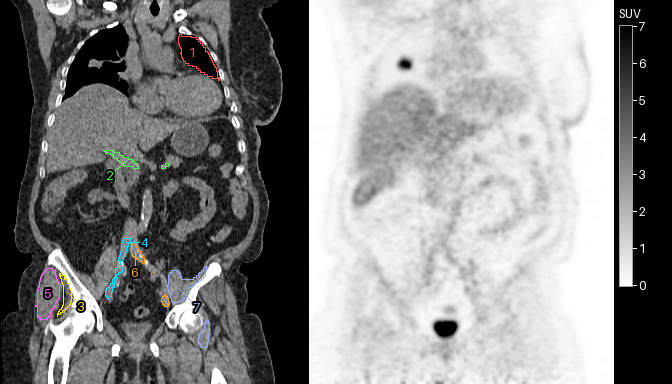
[18F]FDG PET/CT, coronal view; CT on the left, PET in inverted gray scale on the right.
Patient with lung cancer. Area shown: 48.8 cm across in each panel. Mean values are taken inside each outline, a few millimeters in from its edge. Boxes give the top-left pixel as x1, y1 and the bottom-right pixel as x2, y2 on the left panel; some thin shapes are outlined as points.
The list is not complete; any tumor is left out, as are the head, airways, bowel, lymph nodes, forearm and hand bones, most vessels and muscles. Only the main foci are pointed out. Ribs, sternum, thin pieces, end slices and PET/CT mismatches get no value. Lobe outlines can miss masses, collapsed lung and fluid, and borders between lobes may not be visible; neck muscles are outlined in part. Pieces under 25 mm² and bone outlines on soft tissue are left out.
The plane lies in the middle of the trunk.
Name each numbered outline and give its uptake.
1: left upper lobe, SUVmean about 0.6
2: portal and splenic vein, SUVmean about 2.1
3: right gluteus minimus, SUVmean about 0.8
4: right iliac vein, SUVmean about 1.4
5: right gluteus medius, SUVmean about 1.0
6: left iliac vein
7: left iliopsoas, SUVmean about 0.9
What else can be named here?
Urinary bladder: x1=121 y1=320 x2=150 y2=336; peak over SUV 7, where the scale ends
Liver: x1=46 y1=84 x2=179 y2=171; SUVmean about 2.7
Right lower lobe: x1=63 y1=79 x2=93 y2=98 and x1=122 y1=92 x2=126 y2=95
Right middle lobe: x1=68 y1=67 x2=126 y2=91; SUVmean about 0.7
Right upper lobe: x1=70 y1=24 x2=126 y2=72; SUVmean about 0.6
Pancreas: x1=120 y1=167 x2=139 y2=186 and x1=166 y1=154 x2=181 y2=168; SUVmean about 1.7
Stomach: x1=171 y1=120 x2=208 y2=156; SUVmean about 0.9
Left thyroid lobe: x1=152 y1=0 x2=168 y2=23; SUVmean about 1.2
Right thyroid lobe: x1=137 y1=2 x2=151 y2=23; SUVmean about 1.5
Myocardium: outline 180,75 203,75 214,82 222,96 217,110 197,117 182,117 166,110 163,99 178,109 190,112 206,111 213,107 217,100 213,88 203,80 188,80 184,83 173,83 171,81 174,77 179,77; SUVmean about 1.6
Right atrium: x1=133 y1=94 x2=158 y2=110; SUVmean about 2.0
Left ventricle: x1=161 y1=81 x2=216 y2=111; SUVmean about 2.0
Aorta: x1=139 y1=185 x2=152 y2=231 and x1=143 y1=34 x2=160 y2=57 and x1=155 y1=79 x2=164 y2=85; SUVmean about 1.9
Left iliac artery: x1=157 y1=272 x2=168 y2=295 and x1=145 y1=260 x2=155 y2=271
Right iliac artery: x1=115 y1=279 x2=118 y2=284
Inferior vena cava: x1=124 y1=217 x2=135 y2=237
Pulmonary artery: x1=146 y1=51 x2=172 y2=70; SUVmean about 1.8
Left gluteus medius: x1=217 y1=287 x2=225 y2=299
Left gluteus minimus: x1=201 y1=277 x2=217 y2=308; SUVmean about 0.9
Right iliopsoas: x1=71 y1=245 x2=116 y2=297; SUVmean about 1.0
Left ilium and acetabulum: outline 211,262 219,264 219,272 211,276 196,290 194,306 185,308 180,313 175,327 168,327 165,321 168,313 174,305 183,303 187,299 192,287 206,276 207,268; SUVmean about 1.6
Left inferior pubic (ischiopubic) ramus: x1=150 y1=343 x2=158 y2=357
Right ilium and acetabulum: outline 54,249 59,249 73,274 97,303 101,318 100,331 96,327 96,320 94,321 86,312 72,310 73,307 71,305 74,301 74,296 70,283 55,265 49,263 49,255; SUVmean about 1.4
Right inferior pubic (ischiopubic) ramus: x1=112 y1=345 x2=119 y2=355
Left clavicle: x1=174 y1=9 x2=185 y2=21
Right clavicle: x1=103 y1=2 x2=115 y2=10
Left femur: x1=180 y1=309 x2=202 y2=331 and x1=211 y1=367 x2=225 y2=383; SUVmean about 1.0
Right femur: x1=46 y1=309 x2=93 y2=383; SUVmean about 1.2
Right humerus: x1=47 y1=0 x2=70 y2=14; SUVmean about 1.2
Right ribs: x1=107 y1=22 x2=116 y2=27 and x1=90 y1=30 x2=97 y2=35 and x1=77 y1=41 x2=83 y2=48 and x1=68 y1=56 x2=73 y2=63 and x1=62 y1=67 x2=67 y2=76 and x1=60 y1=81 x2=64 y2=89 and x1=56 y1=96 x2=61 y2=106 and x1=48 y1=114 x2=53 y2=125 and x1=42 y1=140 x2=46 y2=151 and x1=39 y1=167 x2=43 y2=177
Left ribs: x1=179 y1=26 x2=189 y2=35 and x1=199 y1=37 x2=205 y2=44 and x1=210 y1=52 x2=216 y2=61 and x1=218 y1=69 x2=223 y2=80 and x1=224 y1=86 x2=228 y2=96 and x1=231 y1=103 x2=236 y2=111 and x1=232 y1=116 x2=238 y2=126 and x1=239 y1=140 x2=244 y2=151 and x1=239 y1=167 x2=243 y2=169
A focus of increased uptake lies in the right lung field, in or next to the right upper lobe, at x1=89 y1=58 x2=101 y2=68; peak over SUV 7, where the scale ends.